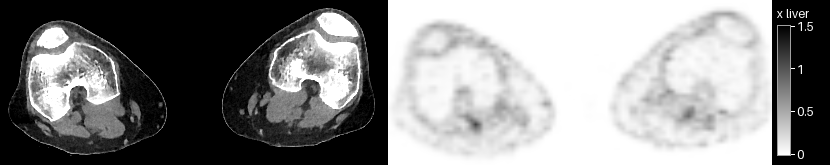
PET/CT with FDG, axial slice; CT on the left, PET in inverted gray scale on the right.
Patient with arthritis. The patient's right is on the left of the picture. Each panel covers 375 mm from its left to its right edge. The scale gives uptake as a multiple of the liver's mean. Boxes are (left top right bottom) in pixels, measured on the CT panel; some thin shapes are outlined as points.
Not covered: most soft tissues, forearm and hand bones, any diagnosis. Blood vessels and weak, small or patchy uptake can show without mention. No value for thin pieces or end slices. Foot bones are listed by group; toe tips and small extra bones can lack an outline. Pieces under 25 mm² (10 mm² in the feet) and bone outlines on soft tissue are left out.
Level of the knees.
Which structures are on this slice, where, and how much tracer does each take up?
| Structure | Location | Uptake |
|---|---|---|
| left femur | (270 29 360 108) | about 0.1 x liver |
| right femur | (28 41 117 120) | about 0.1 x liver |
| left kneecap | (318 12 357 36) | about 0.2 x liver |
| right kneecap | (37 27 67 46) | about 0.2 x liver |